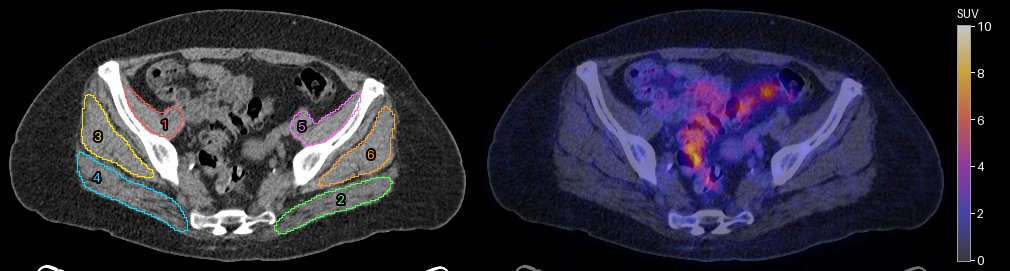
PET/CT with FDG, axial slice; CT on the left, PET fused with CT on the right.
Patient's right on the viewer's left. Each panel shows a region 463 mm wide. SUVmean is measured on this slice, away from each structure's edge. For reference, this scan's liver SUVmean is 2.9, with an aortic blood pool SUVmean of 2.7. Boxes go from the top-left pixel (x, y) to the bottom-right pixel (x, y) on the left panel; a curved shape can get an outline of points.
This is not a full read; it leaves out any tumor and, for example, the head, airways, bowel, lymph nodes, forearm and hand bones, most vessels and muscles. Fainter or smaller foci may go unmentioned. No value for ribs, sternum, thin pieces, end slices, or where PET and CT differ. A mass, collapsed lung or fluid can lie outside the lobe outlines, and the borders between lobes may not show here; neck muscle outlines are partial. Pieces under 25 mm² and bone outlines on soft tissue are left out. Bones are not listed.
The slice passes through the pelvis.
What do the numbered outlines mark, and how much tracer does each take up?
1: right iliopsoas, SUVmean 1.2
2: left gluteus maximus, SUVmean 0.7
3: right gluteus medius, SUVmean 0.8
4: right gluteus maximus, SUVmean 0.6
5: left iliopsoas, SUVmean 1.0
6: left gluteus medius, SUVmean 0.7
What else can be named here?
Left iliac artery: (299, 108) to (306, 114)
Right iliac artery: (174, 104) to (181, 110)
Left iliac vein: (281, 124) to (290, 136)
Right iliac vein: (182, 111) to (197, 122)
Left gluteus minimus: outline (371, 106) (375, 109) (374, 119) (364, 136) (343, 153) (331, 156) (359, 127); SUVmean 1.2
Right gluteus minimus: outline (99, 83) (106, 86) (113, 107) (138, 138) (143, 151) (137, 151) (130, 138) (111, 122) (99, 97); SUVmean 0.9
There is also increased uptake at (204, 114) to (238, 168), (281, 83) to (297, 98), (257, 96) to (277, 113), (220, 85) to (229, 91) and (227, 177) to (233, 184) (highest among them: peak SUV 9.2 in this picture).